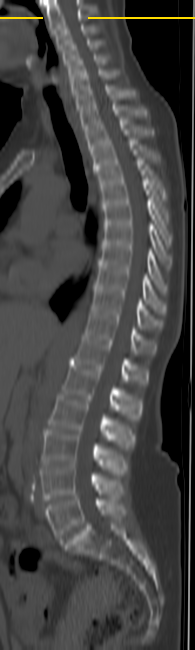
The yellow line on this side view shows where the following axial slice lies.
The slice is at C2.
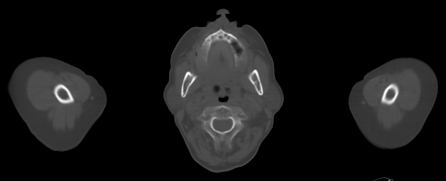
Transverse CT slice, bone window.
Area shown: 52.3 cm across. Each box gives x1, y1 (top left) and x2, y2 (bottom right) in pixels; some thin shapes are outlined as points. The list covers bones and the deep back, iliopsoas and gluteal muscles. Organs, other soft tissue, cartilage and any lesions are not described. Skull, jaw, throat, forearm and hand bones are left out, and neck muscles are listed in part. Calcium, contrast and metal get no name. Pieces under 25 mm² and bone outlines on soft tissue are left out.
Labeled structures:
- C2: x1=198 y1=106 x2=246 y2=147
- Left humerus: x1=382 y1=83 x2=399 y2=104
- Right humerus: x1=53 y1=84 x2=73 y2=104